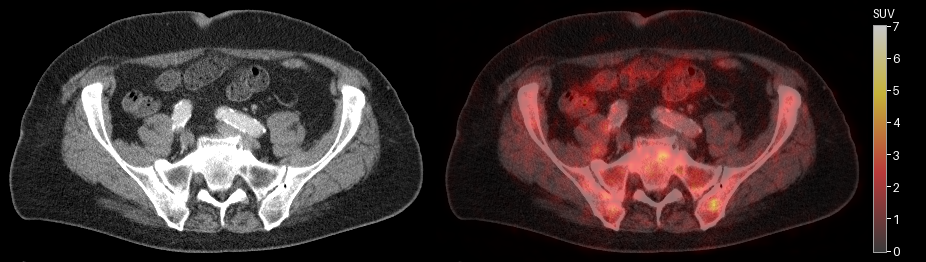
PET/CT with FDG, axial slice; left: CT; right: fused PET/CT.
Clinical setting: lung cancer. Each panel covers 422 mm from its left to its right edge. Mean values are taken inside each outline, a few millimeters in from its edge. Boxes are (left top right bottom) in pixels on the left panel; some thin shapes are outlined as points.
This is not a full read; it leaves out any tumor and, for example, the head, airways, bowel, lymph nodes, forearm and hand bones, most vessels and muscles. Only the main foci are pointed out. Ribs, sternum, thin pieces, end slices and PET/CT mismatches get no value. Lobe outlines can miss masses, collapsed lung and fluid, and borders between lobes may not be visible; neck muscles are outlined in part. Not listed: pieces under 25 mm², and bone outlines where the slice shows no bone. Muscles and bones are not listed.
The slice passes through the pelvis.
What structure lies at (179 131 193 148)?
Right iliac vein.
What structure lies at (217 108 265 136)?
Left iliac artery, SUVmean 1.4.
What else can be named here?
Left iliac vein: (219 125 259 148)
Right iliac artery: (172 100 190 130); SUVmean 1.4